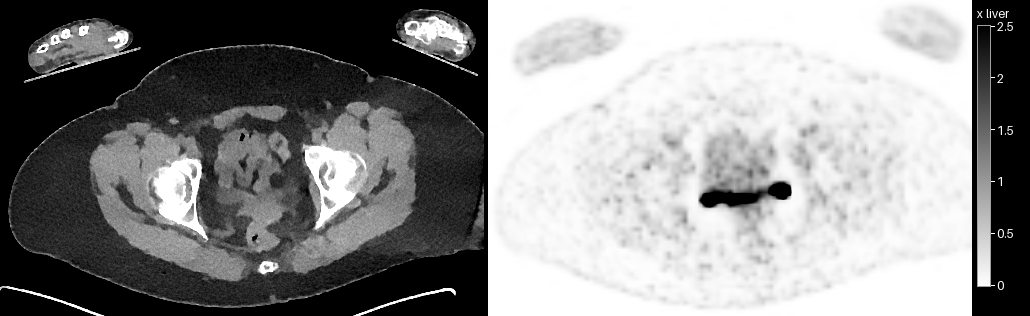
PET/CT with FDG, axial view; CT on the left, PET in inverted gray scale on the right.
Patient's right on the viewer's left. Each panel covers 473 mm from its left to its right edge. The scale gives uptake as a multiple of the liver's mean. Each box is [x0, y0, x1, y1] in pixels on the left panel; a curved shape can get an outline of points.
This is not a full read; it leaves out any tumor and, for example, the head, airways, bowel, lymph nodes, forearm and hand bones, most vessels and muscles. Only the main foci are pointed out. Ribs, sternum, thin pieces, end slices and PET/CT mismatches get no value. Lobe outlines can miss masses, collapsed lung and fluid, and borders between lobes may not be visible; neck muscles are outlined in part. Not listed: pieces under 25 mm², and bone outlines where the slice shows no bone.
Pelvic level.
| Structure | Location | Uptake |
|---|---|---|
| left external iliac or femoral artery | [321, 122, 328, 131] | - |
| right external iliac or femoral artery | [175, 135, 185, 143] | - |
| left external iliac or femoral vein | [312, 129, 322, 140] | - |
| right external iliac or femoral vein | [184, 139, 197, 154] | - |
| left gluteus maximus | outline 406,189 411,192 411,201 408,211 396,225 308,271 293,268 290,256 304,242 369,205 | mean uptake 0.2 times the liver's |
| right gluteus maximus | outline 110,212 228,253 242,261 245,269 237,278 216,277 138,248 116,231 110,221 | mean uptake 0.2 times the liver's |
| left gluteus medius | [377, 138, 405, 198] | mean uptake 0.3 times the liver's |
| right gluteus medius | [92, 147, 134, 215] | mean uptake 0.2 times the liver's |
| left gluteus minimus | [367, 135, 383, 191] | mean uptake 0.4 times the liver's |
| right gluteus minimus | outline 126,176 131,176 134,179 138,192 145,199 151,212 139,208 133,201 124,183 | - |
| left iliopsoas | [326, 115, 359, 146] | mean uptake 0.3 times the liver's |
| right iliopsoas | [146, 132, 179, 158] | mean uptake 0.3 times the liver's |
| left hip bone around the acetabulum | outline 308,146 321,146 332,151 329,160 319,166 319,176 339,191 353,192 352,200 337,209 318,228 316,224 322,201 319,187 305,160 | mean uptake 0.5 times the liver's |
| right hip bone around the acetabulum | [159, 158, 204, 236] | mean uptake 0.4 times the liver's |
| coccyx or lowest sacrum | [259, 261, 275, 272] | - |
| left femur | [325, 151, 367, 193] | mean uptake 0.2 times the liver's |
| right femur | [147, 166, 186, 208] | mean uptake 0.2 times the liver's |
There is increased uptake at [212, 182, 302, 206] (peak above 2.5 times the liver's mean, the top of the scale).